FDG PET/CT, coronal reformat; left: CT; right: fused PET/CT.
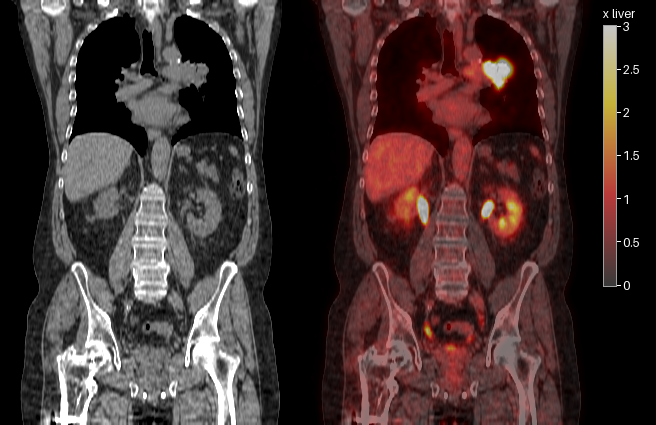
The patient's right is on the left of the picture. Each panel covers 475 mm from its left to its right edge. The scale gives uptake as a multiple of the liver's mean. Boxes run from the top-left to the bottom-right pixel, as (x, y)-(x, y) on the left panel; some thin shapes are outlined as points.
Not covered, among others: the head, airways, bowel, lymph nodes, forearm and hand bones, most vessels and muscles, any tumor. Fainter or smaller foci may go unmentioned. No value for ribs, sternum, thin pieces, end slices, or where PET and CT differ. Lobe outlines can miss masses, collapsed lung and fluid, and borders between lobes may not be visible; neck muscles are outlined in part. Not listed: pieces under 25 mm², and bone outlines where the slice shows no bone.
The plane lies in the middle of the trunk.
On this slice:
Left adrenal gland: (179, 166)-(185, 171)
Right adrenal gland: (128, 159)-(129, 165)
Left kidney: (187, 187)-(221, 236); mean uptake 1.6 times the liver's
Right kidney: (94, 187)-(118, 218); mean uptake 1.4 times the liver's
Liver: (64, 134)-(132, 202); here 1.1 times the whole liver's mean
Left lower lobe: outline (187, 106) (190, 109) (194, 109) (197, 116) (204, 116) (205, 119) (212, 119) (213, 116) (217, 115) (217, 112) (232, 112) (233, 116) (237, 116) (241, 136) (238, 136) (237, 133) (230, 133) (229, 130) (199, 130) (198, 133) (180, 136) (179, 140) (172, 143) (173, 137) (176, 136) (180, 128) (192, 121) (192, 116) and (180, 100)-(185, 105); mean uptake 0.3 times the liver's
Right lower lobe: outline (126, 109) (128, 109) (131, 124) (136, 125) (137, 128) (144, 128) (146, 146) (142, 155) (135, 146) (132, 146) (126, 136) (111, 133) (110, 130) (83, 130) (82, 133) (75, 133) (69, 140) (69, 137) (72, 136) (72, 128) (85, 128) (86, 125) (94, 125) (95, 122) (101, 122) (102, 119) (119, 119) (120, 116) (124, 115); mean uptake 0.4 times the liver's
Right middle lobe: (73, 94)-(125, 127); mean uptake 0.3 times the liver's
Left upper lobe: (175, 16)-(236, 118); mean uptake 0.2 times the liver's
Right upper lobe: (75, 16)-(139, 105); mean uptake 0.2 times the liver's
Pancreas: (198, 166)-(218, 180); mean uptake 0.6 times the liver's
Spleen: (230, 147)-(236, 155)
Stomach: (176, 147)-(189, 155)
Left atrium: (135, 91)-(174, 124); mean uptake 0.8 times the liver's
Aorta: (151, 137)-(169, 180) and (162, 47)-(179, 61); mean uptake 0.8 times the liver's
Left iliac vein: (171, 291)-(183, 311)
Portal and splenic vein: (196, 162)-(205, 168)
Pulmonary artery: (120, 78)-(150, 96) and (164, 66)-(184, 80); mean uptake 0.9 times the liver's
Left gluteus medius: (230, 275)-(249, 346); mean uptake 0.3 times the liver's
Right gluteus medius: (48, 272)-(76, 358); mean uptake 0.4 times the liver's
Left gluteus minimus: (218, 297)-(235, 349); mean uptake 0.3 times the liver's
Right gluteus minimus: (72, 297)-(88, 346); mean uptake 0.4 times the liver's
Left psoas: (168, 222)-(191, 283); mean uptake 0.3 times the liver's
Left iliopsoas: (190, 275)-(218, 311); mean uptake 0.2 times the liver's
Right psoas: (109, 212)-(132, 290); mean uptake 0.4 times the liver's
Right iliopsoas: (89, 272)-(111, 311); mean uptake 0.4 times the liver's
Left ilium and acetabulum: outline (224, 262) (234, 262) (237, 271) (227, 284) (218, 306) (216, 319) (218, 343) (203, 343) (202, 346) (190, 353) (190, 358) (194, 359) (194, 361) (190, 361) (189, 365) (185, 365) (189, 334) (191, 333) (195, 316) (216, 293); mean uptake 0.3 times the liver's
Left inferior pubic (ischiopubic) ramus: (168, 381)-(176, 396)
Right ilium and acetabulum: outline (73, 262) (81, 262) (87, 275) (88, 293) (93, 302) (100, 306) (108, 316) (118, 350) (120, 362) (118, 371) (115, 365) (110, 368) (113, 365) (112, 355) (110, 358) (107, 352) (86, 346) (89, 330) (88, 309) (78, 281) (72, 271); mean uptake 0.4 times the liver's
Right inferior pubic (ischiopubic) ramus: (129, 381)-(137, 396)
Sacrum: (135, 291)-(165, 302); mean uptake 0.6 times the liver's
Left clavicle: (190, 0)-(199, 5)
Right clavicle: (98, 0)-(108, 5)
Left femur: (192, 341)-(239, 424); mean uptake 0.2 times the liver's
Right femur: (57, 344)-(110, 424); mean uptake 0.4 times the liver's
Left humerus: (238, 0)-(256, 5)
Right humerus: (41, 0)-(65, 15); mean uptake 0.2 times the liver's
Right scapula: (75, 0)-(81, 2)
Vertebrae (parts of 7 levels): (143, 0)-(158, 11) and (146, 12)-(153, 21) and (144, 184)-(161, 193) and (137, 197)-(166, 218) and (132, 222)-(165, 243) and (132, 244)-(164, 265) and (133, 266)-(168, 286); mean uptake 0.5 times the liver's
Right ribs: (106, 9)-(117, 18) and (88, 25)-(96, 30) and (76, 41)-(82, 49) and (70, 56)-(76, 65) and (69, 75)-(75, 80) and (69, 91)-(75, 99) and (71, 106)-(75, 115) and (66, 125)-(71, 136) and (61, 150)-(66, 161) and (59, 178)-(62, 186) and (60, 212)-(63, 218)
Left ribs: (187, 9)-(199, 18) and (223, 37)-(229, 43) and (230, 53)-(236, 58) and (233, 69)-(240, 77) and (236, 91)-(242, 99) and (237, 106)-(243, 118) and (241, 128)-(246, 140) and (246, 156)-(250, 165) and (247, 184)-(251, 193)
On PET there is increased uptake at (181, 200)-(192, 218), (199, 219)-(203, 227) and (207, 203)-(215, 211), in or next to the left kidney (brightest of these: peak above 3 times the liver's mean, the top of the scale). Increased uptake in or close to the right kidney lies at (116, 197)-(127, 224); peak above 3 times the liver's mean, the top of the scale.
There is a focus of increased uptake in the left lung field, in or next to the left upper lobe (peak above 3 times the liver's mean, the top of the scale), at (181, 56)-(212, 90).
Further areas of uptake in the abdomen or pelvis: (124, 328)-(128, 333); peak uptake 2.6 times the liver's mean.